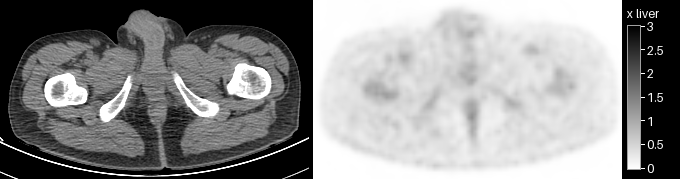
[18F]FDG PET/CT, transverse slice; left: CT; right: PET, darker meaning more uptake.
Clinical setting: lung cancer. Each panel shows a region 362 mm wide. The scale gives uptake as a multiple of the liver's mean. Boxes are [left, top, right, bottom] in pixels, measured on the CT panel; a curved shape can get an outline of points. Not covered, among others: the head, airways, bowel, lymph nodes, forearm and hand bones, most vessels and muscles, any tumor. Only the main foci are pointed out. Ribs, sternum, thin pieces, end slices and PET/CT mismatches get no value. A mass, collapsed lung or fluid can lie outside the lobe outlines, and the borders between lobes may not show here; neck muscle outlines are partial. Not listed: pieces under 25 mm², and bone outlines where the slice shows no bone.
Pelvic level.
| Structure | Location | Uptake |
|---|---|---|
| left gluteus maximus | [182, 107, 273, 153] | mean uptake 0.4 times the liver's |
| right gluteus maximus | [43, 120, 141, 155] | mean uptake 0.4 times the liver's |
| left iliopsoas | [224, 57, 238, 69] | - |
| left inferior pubic (ischiopubic) ramus and ischium | outline 173,72 192,93 217,105 214,115 200,116 187,105 172,79 | mean uptake 0.7 times the liver's |
| right inferior pubic (ischiopubic) ramus and ischium | outline 129,76 131,85 123,106 111,119 103,121 99,115 101,107 120,92 | mean uptake 0.7 times the liver's |
| left femur | [228, 63, 271, 99] | mean uptake 0.7 times the liver's |
| right femur | [44, 73, 86, 106] | mean uptake 0.8 times the liver's |